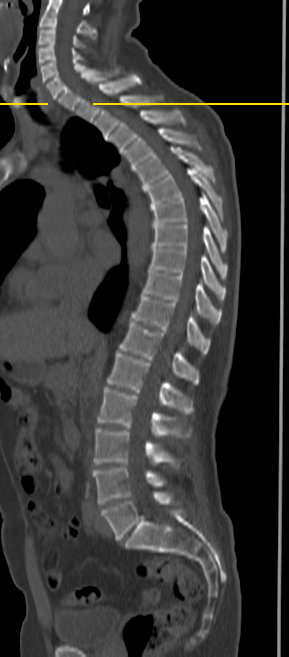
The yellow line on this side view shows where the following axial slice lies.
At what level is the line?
The line crosses the T1 vertebral body.
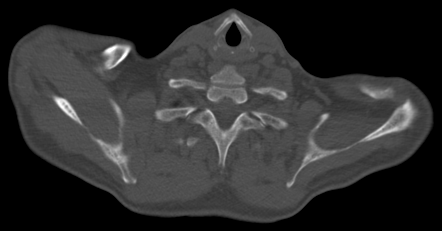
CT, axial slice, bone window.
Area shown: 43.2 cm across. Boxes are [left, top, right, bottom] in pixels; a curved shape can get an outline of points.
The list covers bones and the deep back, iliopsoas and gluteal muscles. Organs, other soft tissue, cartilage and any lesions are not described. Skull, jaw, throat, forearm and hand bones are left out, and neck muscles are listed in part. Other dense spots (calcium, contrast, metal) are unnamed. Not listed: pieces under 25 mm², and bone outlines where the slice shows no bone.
Part of C7: [211, 66, 244, 84]. The T1 vertebra is at [207, 86, 247, 102]. Part of T2: outline 205,109 212,112 218,127 224,131 242,112 264,127 239,128 221,167 218,146 210,132 198,122 187,119. Part of T3: [187, 138, 195, 145]. Left 1st rib at [254, 87, 286, 99]. Left 2nd rib: [251, 112, 286, 128]. The right 1st rib is at [168, 78, 206, 89]. Right 2nd rib at [156, 107, 195, 121]. Left clavicle at [361, 86, 392, 98]. Right clavicle: [95, 44, 130, 69]. The left scapula is at outline 407,100 415,110 407,126 310,163 290,186 287,185 301,163 306,140 320,116 328,114 314,133 315,141 321,149 338,150 375,130. Right scapula: outline 115,105 130,126 125,129 131,130 123,133 123,143 124,149 131,154 129,166 134,182 126,182 118,169 101,157 88,135 102,138 104,135 107,142 118,135 109,129 116,131 119,126 and outline 47,92 66,99 86,128 80,126 63,112 and [84, 61, 103, 72]. Left deep back muscles at [230, 132, 258, 176]. Right deep back muscles: [187, 128, 217, 174].